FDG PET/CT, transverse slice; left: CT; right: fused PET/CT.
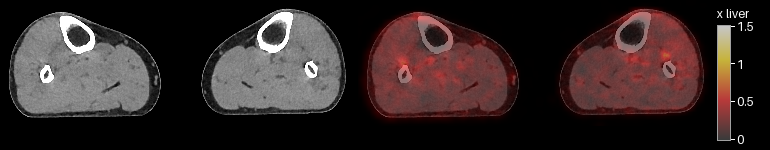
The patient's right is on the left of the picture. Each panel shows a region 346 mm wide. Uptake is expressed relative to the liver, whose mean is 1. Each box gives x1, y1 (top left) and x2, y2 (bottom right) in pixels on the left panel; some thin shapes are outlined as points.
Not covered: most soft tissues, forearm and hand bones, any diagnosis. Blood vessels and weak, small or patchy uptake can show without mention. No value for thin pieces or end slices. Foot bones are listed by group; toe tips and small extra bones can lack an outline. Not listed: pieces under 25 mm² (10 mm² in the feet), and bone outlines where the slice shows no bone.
Lower legs.
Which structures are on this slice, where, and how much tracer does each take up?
The left fibula is at x1=305 y1=61 x2=318 y2=77. Right fibula at x1=39 y1=64 x2=54 y2=82. Left tibia x1=257 y1=10 x2=293 y2=52: mean uptake 0.1 times the liver's. Right tibia x1=59 y1=15 x2=95 y2=54: mean uptake 0.1 times the liver's.